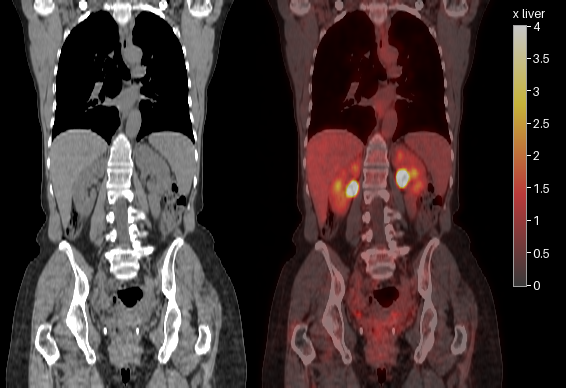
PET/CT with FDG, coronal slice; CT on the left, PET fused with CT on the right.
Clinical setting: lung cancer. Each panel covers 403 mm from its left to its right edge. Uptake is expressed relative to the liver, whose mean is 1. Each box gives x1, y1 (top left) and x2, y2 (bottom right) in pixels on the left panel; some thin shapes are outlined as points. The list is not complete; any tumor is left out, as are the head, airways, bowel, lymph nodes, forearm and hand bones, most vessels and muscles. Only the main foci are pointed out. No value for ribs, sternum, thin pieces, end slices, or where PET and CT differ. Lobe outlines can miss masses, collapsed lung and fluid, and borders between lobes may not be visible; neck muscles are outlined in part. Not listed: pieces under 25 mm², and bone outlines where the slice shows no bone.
The plane lies in the middle of the trunk.
On this slice:
- Left kidney: x1=136 y1=144 x2=168 y2=193; mean uptake 1.5 times the liver's
- Right kidney: x1=73 y1=160 x2=103 y2=212; mean uptake 1.6 times the liver's
- Liver: x1=51 y1=131 x2=105 y2=224; here 1.0 times the whole liver's mean
- Left lower lobe: x1=137 y1=84 x2=193 y2=140; mean uptake 0.3 times the liver's
- Right lower lobe: x1=52 y1=81 x2=118 y2=143 and x1=107 y1=72 x2=120 y2=96; mean uptake 0.3 times the liver's
- Right middle lobe: x1=59 y1=84 x2=89 y2=90
- Left upper lobe: x1=133 y1=13 x2=187 y2=93; mean uptake 0.2 times the liver's
- Right upper lobe: x1=56 y1=13 x2=118 y2=90; mean uptake 0.2 times the liver's
- Spleen: x1=149 y1=131 x2=193 y2=193; mean uptake 0.7 times the liver's
- Left atrium: x1=115 y1=91 x2=133 y2=109
- Aorta: x1=126 y1=110 x2=141 y2=137 and x1=125 y1=47 x2=142 y2=62; mean uptake 0.7 times the liver's
- Right iliac vein: x1=97 y1=272 x2=102 y2=281
- Pulmonary artery: x1=133 y1=66 x2=144 y2=77
- Left gluteus maximus: x1=210 y1=304 x2=218 y2=324
- Left gluteus medius: x1=177 y1=247 x2=209 y2=321; mean uptake 0.2 times the liver's
- Right gluteus medius: x1=33 y1=250 x2=69 y2=328; mean uptake 0.3 times the liver's
- Right gluteus minimus: x1=59 y1=282 x2=72 y2=318
- Left psoas: outline 134,175 137,178 138,184 140,185 143,194 144,206 142,206 141,200 138,196 136,185 134,184
- Right psoas: x1=91 y1=181 x2=104 y2=243; mean uptake 0.3 times the liver's
- Right iliacus: x1=74 y1=250 x2=88 y2=274
- Left ilium, acetabulum and ischium: x1=158 y1=238 x2=183 y2=362; mean uptake 0.5 times the liver's
- Right ilium, acetabulum and ischium: outline 62,241 69,244 74,262 85,275 88,285 88,293 84,300 84,312 88,325 88,346 93,350 94,362 87,362 84,350 78,346 75,335 68,328 66,321 75,290 75,272 67,253 63,249 59,249 59,244; mean uptake 0.5 times the liver's
- Sacrum: x1=116 y1=272 x2=135 y2=281
- Left clavicle: x1=160 y1=3 x2=166 y2=8
- Right clavicle: x1=79 y1=3 x2=86 y2=8
- Left femur: x1=195 y1=325 x2=210 y2=356
- Right femur: x1=35 y1=325 x2=58 y2=365; mean uptake 0.2 times the liver's
- Left humerus: x1=188 y1=0 x2=211 y2=18; mean uptake 0.2 times the liver's
- Right humerus: x1=34 y1=0 x2=53 y2=15; mean uptake 0.3 times the liver's
- Vertebrae (parts of 9 levels): x1=118 y1=0 x2=126 y2=5 and x1=113 y1=3 x2=130 y2=21 and x1=114 y1=135 x2=129 y2=146 and x1=108 y1=147 x2=132 y2=165 and x1=106 y1=169 x2=131 y2=187 and x1=108 y1=191 x2=132 y2=202 and x1=128 y1=207 x2=143 y2=221 and x1=106 y1=213 x2=113 y2=221 and x1=129 y1=225 x2=146 y2=240 and x1=106 y1=232 x2=115 y2=240 and x1=106 y1=241 x2=152 y2=268; mean uptake 0.7 times the liver's
- Right ribs: x1=105 y1=3 x2=111 y2=8 and x1=79 y1=13 x2=88 y2=21 and x1=64 y1=31 x2=69 y2=40 and x1=58 y1=50 x2=59 y2=58 and x1=54 y1=66 x2=56 y2=74 and x1=53 y1=84 x2=55 y2=93 and x1=53 y1=100 x2=55 y2=112 and x1=51 y1=119 x2=53 y2=127 and x1=48 y1=138 x2=50 y2=146 and x1=48 y1=160 x2=49 y2=168 and x1=50 y1=185 x2=52 y2=196
- Left ribs: outline 135,3 148,3 152,9 159,9 159,12 162,13 163,18 160,18 159,15 155,15 154,12 150,12 149,8 132,8 and x1=173 y1=28 x2=179 y2=37 and x1=182 y1=47 x2=185 y2=55 and x1=185 y1=63 x2=188 y2=71 and x1=188 y1=78 x2=190 y2=87 and x1=188 y1=97 x2=190 y2=105 and x1=190 y1=113 x2=192 y2=121 and x1=193 y1=131 x2=195 y2=137 and x1=195 y1=153 x2=197 y2=159 and x1=194 y1=178 x2=196 y2=184 and x1=188 y1=203 x2=189 y2=209
Increased uptake in or close to the left kidney lies at x1=140 y1=169 x2=161 y2=187; peak above 4 times the liver's mean, the top of the scale. Increased uptake in or close to the right kidney lies at x1=78 y1=181 x2=85 y2=190 and x1=87 y1=178 x2=102 y2=196; highest among them: peak above 4 times the liver's mean, the top of the scale.